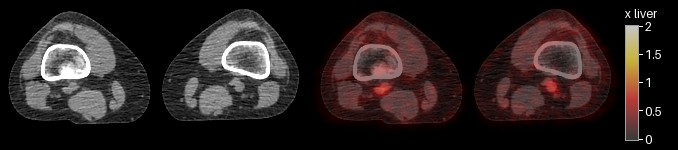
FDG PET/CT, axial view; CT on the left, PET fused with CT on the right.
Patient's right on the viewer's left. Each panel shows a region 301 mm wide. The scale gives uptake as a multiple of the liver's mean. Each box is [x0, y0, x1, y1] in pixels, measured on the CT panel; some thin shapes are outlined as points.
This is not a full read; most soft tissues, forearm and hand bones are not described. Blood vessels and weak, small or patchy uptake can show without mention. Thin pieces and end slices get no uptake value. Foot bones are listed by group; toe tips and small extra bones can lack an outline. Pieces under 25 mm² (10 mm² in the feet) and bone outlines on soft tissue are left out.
Thigh level.
| Structure | Location | Uptake |
|---|---|---|
| left femur | [221, 41, 269, 78] | mean uptake 0.1 times the liver's |
| right femur | [41, 44, 90, 80] | mean uptake 0.2 times the liver's |